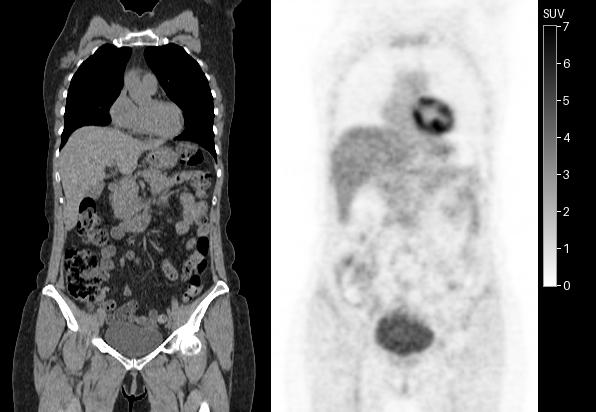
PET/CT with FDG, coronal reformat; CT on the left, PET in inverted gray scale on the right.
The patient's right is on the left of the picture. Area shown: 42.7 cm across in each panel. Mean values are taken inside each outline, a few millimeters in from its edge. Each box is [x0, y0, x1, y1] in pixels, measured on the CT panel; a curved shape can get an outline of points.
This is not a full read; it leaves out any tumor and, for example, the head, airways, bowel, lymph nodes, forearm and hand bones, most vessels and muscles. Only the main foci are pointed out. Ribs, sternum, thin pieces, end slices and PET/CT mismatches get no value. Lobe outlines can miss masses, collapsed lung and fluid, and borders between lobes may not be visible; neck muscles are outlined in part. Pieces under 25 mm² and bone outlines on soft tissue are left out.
The plane lies in the middle of the trunk.
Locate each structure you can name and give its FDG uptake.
| Structure | Location | Uptake |
|---|---|---|
| urinary bladder | [105, 322, 161, 355] | peak SUV 5.7 in this picture |
| gallbladder | [87, 184, 103, 199] | SUVmean 1.0 |
| liver | [59, 125, 162, 229] | SUVmean 2.8 |
| left lower lobe | [174, 112, 215, 160] | SUVmean 0.5 |
| right lower lobe | outline 75,118 97,118 102,122 108,123 78,126 73,129 60,147 64,125 | SUVmean 0.6 |
| right middle lobe | [64, 92, 118, 123] | SUVmean 0.5 |
| left upper lobe | [144, 43, 212, 119] | SUVmean 0.5 |
| right upper lobe | [68, 45, 131, 95] | SUVmean 0.4 |
| pancreas | [112, 178, 137, 216] and [141, 169, 164, 183] | SUVmean 2.1 |
| stomach | [146, 148, 176, 169] | SUVmean 2.0 |
| myocardium | outline 152,99 173,101 181,109 184,123 176,136 160,138 146,130 142,110 147,114 149,123 160,133 172,133 179,124 179,114 176,109 168,104 154,104 | SUVmean 4.2 |
| right atrium | [109, 88, 138, 128] | SUVmean 2.0 |
| left ventricle | [143, 101, 178, 132] | SUVmean 4.3 |
| right ventricle | [132, 109, 147, 132] | - |
| aorta | [124, 71, 147, 104] | SUVmean 1.9 |
| left iliac artery | [167, 309, 169, 317] | - |
| right iliac artery | [97, 307, 101, 314] | - |
| left external iliac vein | [166, 318, 171, 327] | - |
| right iliac vein | [98, 311, 104, 327] | - |
| portal and splenic vein | [107, 163, 112, 166] and [130, 180, 135, 184] | - |
| pulmonary artery | [141, 73, 156, 93] | SUVmean 2.1 |
| left gluteus medius | [212, 296, 230, 345] | SUVmean 1.0 |
| right gluteus medius | [35, 305, 50, 345] | SUVmean 0.8 |
| left gluteus minimus | [203, 302, 217, 347] | SUVmean 1.0 |
| right gluteus minimus | [48, 298, 62, 330] | SUVmean 0.9 |
| left iliopsoas | outline 210,287 212,287 211,291 206,296 206,299 197,305 185,323 178,327 173,327 170,317 172,302 176,302 177,305 185,305 204,294 and [183, 356, 204, 379] | SUVmean 0.9 |
| right iliopsoas | [65, 300, 97, 338] and [65, 350, 84, 372] | SUVmean 0.9 |
| left hip bone | outline 217,281 223,281 227,291 218,293 207,303 197,329 183,335 178,343 178,349 174,349 170,353 158,351 151,359 144,362 139,370 135,368 133,366 134,360 147,356 164,343 174,330 178,330 187,323 198,305 207,299 | SUVmean 1.5 |
| right ilium | outline 46,285 51,285 67,305 76,324 75,330 71,329 66,323 66,318 57,300 46,293 42,293 | SUVmean 1.4 |
| right pubic bone | outline 93,339 101,339 121,356 131,360 131,368 126,368 120,360 107,351 101,351 94,344 | SUVmean 1.6 |
| left femur | [180, 335, 200, 355] and [199, 401, 208, 411] | SUVmean 0.8 |
| sternum | [120, 30, 157, 46] | - |
| right ribs | [92, 47, 97, 53] and [77, 60, 82, 66] and [68, 75, 72, 80] and [63, 90, 65, 96] and [60, 107, 64, 115] and [59, 127, 62, 134] and [55, 150, 58, 156] and [55, 174, 58, 181] | - |
| left ribs | [183, 47, 188, 53] and [197, 60, 202, 65] and [205, 73, 208, 80] and [212, 90, 214, 96] and [214, 109, 217, 115] and [212, 125, 216, 134] and [215, 146, 218, 153] and [217, 170, 220, 177] and [212, 197, 215, 203] | - |